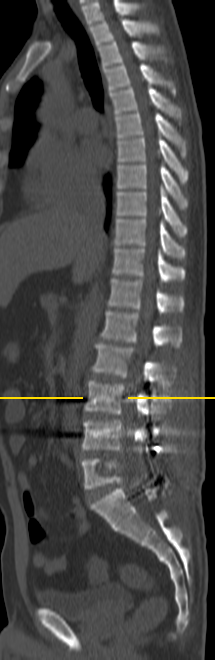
Sagittal CT along the spine; the yellow line, broken over the vertebra, marks the level of the next picture.
The line crosses the L3 vertebral body.
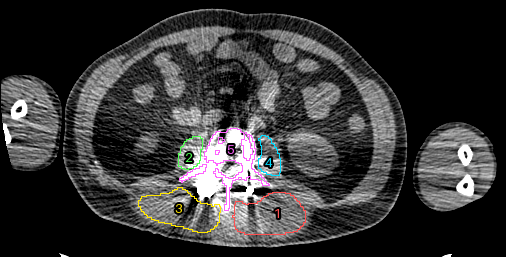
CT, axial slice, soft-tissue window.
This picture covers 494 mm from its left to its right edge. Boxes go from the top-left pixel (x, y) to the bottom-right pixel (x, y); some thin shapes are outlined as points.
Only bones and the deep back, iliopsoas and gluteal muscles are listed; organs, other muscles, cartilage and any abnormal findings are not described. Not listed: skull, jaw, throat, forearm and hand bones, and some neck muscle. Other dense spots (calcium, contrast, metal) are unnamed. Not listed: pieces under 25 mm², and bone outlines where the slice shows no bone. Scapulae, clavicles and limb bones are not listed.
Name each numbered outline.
1: left deep back muscles
2: right psoas
3: right deep back muscles
4: left psoas
5: L3 vertebra